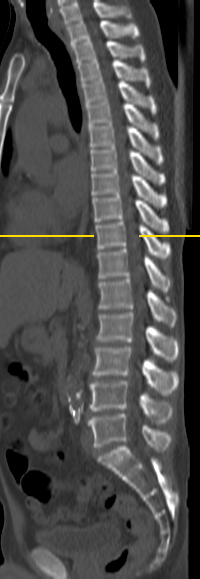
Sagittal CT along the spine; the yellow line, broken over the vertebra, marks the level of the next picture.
The line crosses the T11 vertebral body.
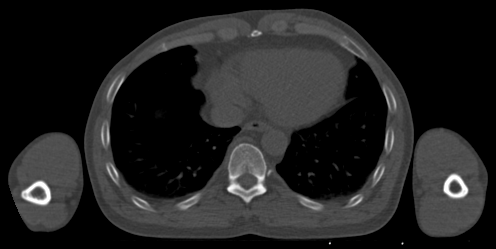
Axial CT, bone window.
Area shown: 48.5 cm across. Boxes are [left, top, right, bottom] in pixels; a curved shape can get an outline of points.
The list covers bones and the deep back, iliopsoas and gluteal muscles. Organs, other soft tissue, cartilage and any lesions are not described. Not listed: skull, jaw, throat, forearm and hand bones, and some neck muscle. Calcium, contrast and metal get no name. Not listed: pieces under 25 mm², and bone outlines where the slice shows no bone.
Anatomy:
- T11 vertebra: [227, 144, 266, 203]
- Left 6th rib: [341, 36, 364, 57]
- Left 7th rib: [382, 84, 395, 111]
- Left 8th rib: [385, 127, 393, 152]
- Left 9th rib: [373, 164, 384, 185]
- Left 10th rib: [345, 193, 363, 206]
- Left 11th rib: [297, 196, 323, 209]
- Right 7th rib: [107, 73, 124, 100]
- Right 8th rib: [102, 120, 109, 146]
- Right 9th rib: [107, 161, 118, 185]
- Right 10th rib: [131, 195, 153, 211]
- Right 11th rib: [176, 194, 200, 209]
- Sternum: [251, 30, 259, 36]
- Left humerus: [443, 173, 468, 199]
- Right humerus: [21, 179, 50, 206]
- Left deep back muscles: [253, 193, 307, 223]
- Right deep back muscles: [185, 193, 241, 223]